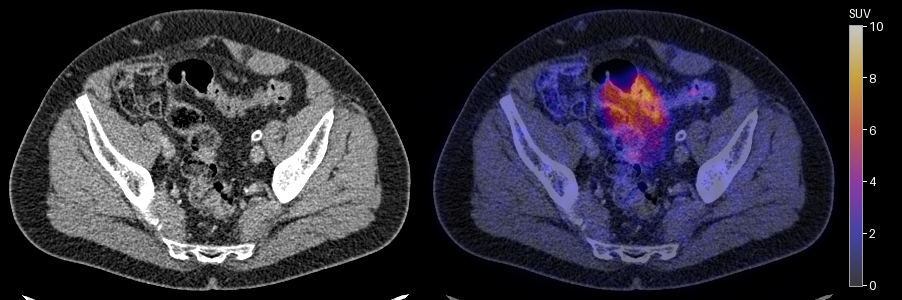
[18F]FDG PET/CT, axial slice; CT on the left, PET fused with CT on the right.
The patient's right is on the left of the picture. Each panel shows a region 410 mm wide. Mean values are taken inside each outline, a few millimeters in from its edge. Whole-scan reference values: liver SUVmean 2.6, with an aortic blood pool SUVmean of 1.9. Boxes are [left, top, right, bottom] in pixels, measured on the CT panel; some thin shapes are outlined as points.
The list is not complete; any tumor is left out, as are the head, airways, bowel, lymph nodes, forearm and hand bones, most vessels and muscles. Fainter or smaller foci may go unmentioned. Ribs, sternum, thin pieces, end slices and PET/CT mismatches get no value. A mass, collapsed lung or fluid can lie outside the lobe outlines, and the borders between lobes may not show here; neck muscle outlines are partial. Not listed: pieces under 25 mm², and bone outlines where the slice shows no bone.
Pelvis.
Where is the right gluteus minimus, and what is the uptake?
Outline 73,112 81,116 90,148 115,180 115,188 83,157 70,122; SUVmean about 0.9.
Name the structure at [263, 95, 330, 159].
Left iliopsoas, SUVmean about 0.9.
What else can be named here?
Left ilium: [273, 109, 332, 202]; SUVmean about 1.3
Right external iliac artery: [160, 135, 167, 145]
Right iliopsoas: [96, 106, 158, 163]; SUVmean about 0.9
Left iliac artery: [251, 130, 262, 140]
Right gluteus medius: [50, 120, 125, 212]; SUVmean about 0.8
Sacrum: [163, 238, 253, 262]; SUVmean about 0.7
Right ilium: outline 82,95 87,96 109,142 149,173 153,195 146,212 155,223 126,197 120,184 94,152 88,127 76,103; SUVmean about 1.3
Left gluteus minimus: outline 342,113 353,120 343,152 323,180 308,186 327,154 334,120; SUVmean about 1.2
Left gluteus medius: [296, 118, 375, 212]; SUVmean about 0.9
Right gluteus maximus: outline 53,195 96,217 149,233 166,249 167,262 162,265 148,262 129,252 59,228 48,211; SUVmean about 0.7
Right iliac vein: [162, 143, 175, 157]
Left external iliac vein: [251, 144, 264, 162]
Left gluteus maximus: [254, 203, 372, 265]; SUVmean about 0.7
There is also increased uptake at [177, 74, 241, 137] (peak SUV 7.7 in this picture).